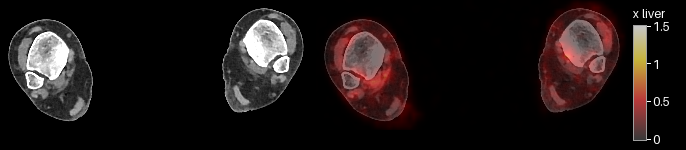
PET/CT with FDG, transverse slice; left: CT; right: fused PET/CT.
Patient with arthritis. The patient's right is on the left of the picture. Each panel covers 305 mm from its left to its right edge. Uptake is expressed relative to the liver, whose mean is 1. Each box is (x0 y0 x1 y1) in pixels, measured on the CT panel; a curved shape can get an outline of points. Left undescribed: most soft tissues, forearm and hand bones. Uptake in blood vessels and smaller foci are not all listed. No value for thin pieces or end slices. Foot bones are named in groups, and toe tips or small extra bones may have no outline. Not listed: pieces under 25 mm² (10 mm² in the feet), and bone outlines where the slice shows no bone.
Ankle or foot level.
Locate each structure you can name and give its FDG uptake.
Left fibula at (273 56 289 72). Right fibula (25 70 43 89): mean uptake 0.1 times the liver's. Left tibia, (244 19 287 66), mean uptake 0.1 times the liver's. Right tibia (27 31 69 80): mean uptake 0.1 times the liver's.